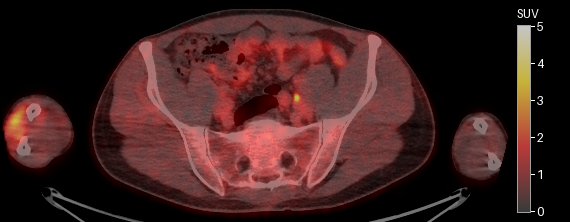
18F-FDG PET/CT, transverse slice; PET fused with CT.
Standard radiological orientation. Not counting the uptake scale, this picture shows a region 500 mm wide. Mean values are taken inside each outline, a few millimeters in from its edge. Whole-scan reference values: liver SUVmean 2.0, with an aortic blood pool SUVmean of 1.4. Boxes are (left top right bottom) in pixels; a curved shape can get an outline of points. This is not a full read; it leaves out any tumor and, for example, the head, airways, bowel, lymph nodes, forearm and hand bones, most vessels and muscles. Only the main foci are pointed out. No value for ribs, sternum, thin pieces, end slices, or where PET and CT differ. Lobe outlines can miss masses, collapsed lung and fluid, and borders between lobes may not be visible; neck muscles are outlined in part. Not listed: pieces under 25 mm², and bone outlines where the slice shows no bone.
Pelvis.
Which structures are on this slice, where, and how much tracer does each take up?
[{"structure": "left iliac artery", "location": "(293 76 299 83)"}, {"structure": "right iliac artery", "location": "(219 84 228 93)"}, {"structure": "left iliac vein", "location": "(294 98 312 115)", "uptake": "SUVmean 1.6, below the liver"}, {"structure": "right iliac vein", "location": "(215 98 228 115)"}, {"structure": "left deep back muscles", "location": "(273 188 295 200)"}, {"structure": "right deep back muscles", "location": "(232 188 261 201)", "uptake": "SUVmean 0.7"}, {"structure": "left gluteus maximus", "location": "outline 389,134 396,135 400,142 393,157 335,192 317,193 349,159", "uptake": "SUVmean 0.7"}, {"structure": "right gluteus maximus", "location": "outline 124,140 147,147 178,165 201,185 206,194 191,194 140,169 123,154 121,143", "uptake": "SUVmean 0.7"}, {"structure": "left gluteus medius", "location": "outline 391,57 406,72 409,111 401,120 342,155 343,141 354,122 385,91 388,59", "uptake": "SUVmean 0.7"}, {"structure": "right gluteus medius", "location": "outline 124,67 131,71 131,87 137,102 179,141 185,160 171,158 156,145 129,135 114,124 111,108 115,79", "uptake": "SUVmean 0.9"}, {"structure": "left gluteus minimus", "location": "(373 50 387 101)"}, {"structure": "right gluteus minimus", "location": "outline 136,58 142,63 145,93 161,116 145,109 135,96 132,67", "uptake": "SUVmean 1.0"}, {"structure": "left iliopsoas", "location": "(297 42 369 116)", "uptake": "SUVmean 0.6"}, {"structure": "right iliopsoas", "location": "(156 57 219 124)", "uptake": "SUVmean 0.6"}, {"structure": "left ilium", "location": "outline 371,35 381,41 374,64 375,90 347,125 328,172 319,182 308,187 309,169 321,146 323,121 346,114 364,91 369,74 368,38", "uptake": "SUVmean 1.1"}, {"structure": "right ilium", "location": "outline 144,42 151,45 156,86 164,103 179,119 203,129 205,153 219,176 221,194 195,174 179,130 149,98 147,68 139,49", "uptake": "SUVmean 1.1"}, {"structure": "sacrum", "location": "(205 120 321 188)", "uptake": "SUVmean 1.3"}]